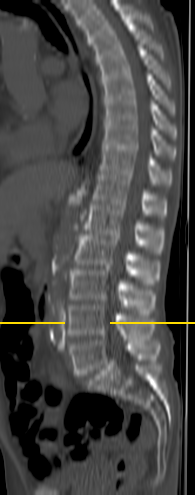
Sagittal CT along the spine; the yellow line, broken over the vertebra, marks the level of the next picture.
Level: L4.
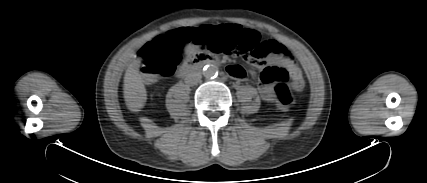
Axial CT, soft-tissue window.
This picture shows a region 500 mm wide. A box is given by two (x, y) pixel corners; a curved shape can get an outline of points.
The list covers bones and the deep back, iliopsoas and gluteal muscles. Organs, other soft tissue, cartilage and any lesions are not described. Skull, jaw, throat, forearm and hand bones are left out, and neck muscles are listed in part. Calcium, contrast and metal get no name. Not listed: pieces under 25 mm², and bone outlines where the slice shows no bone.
Labeled structures:
L4: (195, 81)-(231, 154)
Left paraspinal muscles: (220, 125)-(265, 163)
Right paraspinal muscles: (157, 126)-(210, 163)
Left psoas muscle: (236, 85)-(258, 113)
Right psoas muscle: (167, 83)-(190, 117)